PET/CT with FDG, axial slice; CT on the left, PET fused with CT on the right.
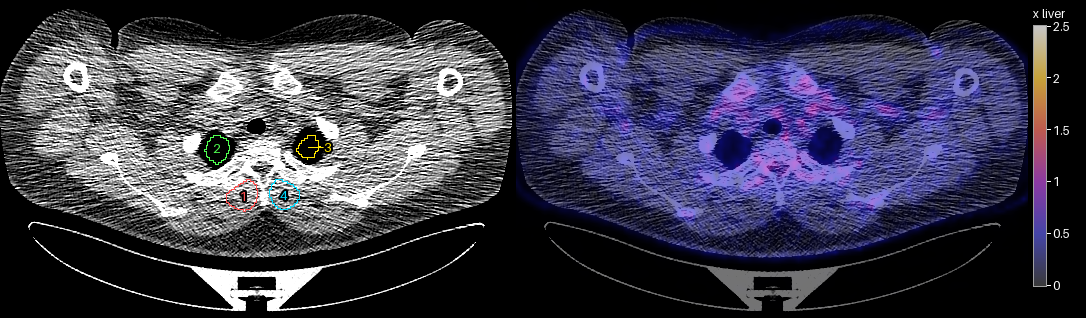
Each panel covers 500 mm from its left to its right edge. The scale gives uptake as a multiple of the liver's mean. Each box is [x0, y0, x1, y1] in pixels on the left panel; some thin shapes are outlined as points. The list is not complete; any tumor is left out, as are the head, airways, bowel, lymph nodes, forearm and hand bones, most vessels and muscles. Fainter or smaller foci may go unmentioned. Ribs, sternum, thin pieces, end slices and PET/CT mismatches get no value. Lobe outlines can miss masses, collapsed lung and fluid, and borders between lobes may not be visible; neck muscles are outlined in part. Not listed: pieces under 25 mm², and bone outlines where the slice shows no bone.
Level of the thoracic inlet.
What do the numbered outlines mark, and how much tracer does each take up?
1: right deep back muscles, mean uptake 0.4 times the liver's
2: right upper lobe
3: left upper lobe
4: left deep back muscles, mean uptake 0.4 times the liver's
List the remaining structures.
Left clavicle: [272, 68, 304, 94]; mean uptake 0.7 times the liver's
Right clavicle: [206, 72, 242, 101]; mean uptake 0.7 times the liver's
Left humerus: [437, 67, 462, 96]; mean uptake 0.3 times the liver's
Right humerus: [63, 61, 88, 92]; mean uptake 0.4 times the liver's
Left scapula: outline 417,143 425,145 423,153 412,159 398,176 376,190 367,204 359,206 333,197 334,193 349,197 388,181 402,168 409,147; mean uptake 0.5 times the liver's
Right scapula: outline 107,152 117,155 121,173 133,187 148,192 146,193 170,207 184,210 163,215 146,195 139,194 127,184 113,165 101,160 101,155
Sternum: [264, 63, 278, 72]
Vertebrae (parts of two levels): [246, 139, 279, 158] and outline 272,158 277,158 286,169 294,170 302,182 294,183 288,178 281,177 279,169 275,169 273,174 268,175 274,166 274,163 271,162 and outline 246,159 253,159 254,162 250,168 257,175 244,174 242,180 233,188 226,188 224,186 226,178 232,173 239,172 and [257, 179, 267, 205]; mean uptake 0.7 times the liver's
Right ribs: [183, 133, 200, 154] and outline 239,155 241,160 238,166 222,182 198,185 186,175 213,172
Left ribs: [317, 116, 337, 138] and outline 286,152 305,166 323,170 324,167 336,168 319,180 303,179 296,169 285,161 283,153